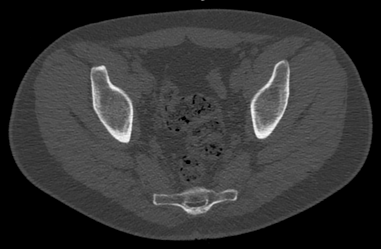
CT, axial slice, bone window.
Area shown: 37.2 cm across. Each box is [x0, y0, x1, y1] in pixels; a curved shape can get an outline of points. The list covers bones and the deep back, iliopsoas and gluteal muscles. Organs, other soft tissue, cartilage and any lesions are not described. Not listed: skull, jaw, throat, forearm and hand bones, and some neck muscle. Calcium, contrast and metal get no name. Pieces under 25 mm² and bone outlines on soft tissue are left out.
Pelvis.
Left ilium: [250, 59, 290, 139]. Right ilium: [90, 65, 133, 142]. The sacrum is at [154, 187, 237, 215]. Left gluteus maximus at outline 337,133 333,149 316,169 254,209 241,210 237,206 238,199 249,189 252,180 267,167. The right gluteus maximus is at outline 49,142 60,143 133,179 153,205 153,215 138,215 117,199 72,175 53,156. Left gluteus medius at [272, 54, 342, 153]. Right gluteus medius at [37, 68, 94, 152]. The left gluteus minimus is at [281, 57, 310, 130]. The right gluteus minimus is at outline 73,63 82,68 86,104 108,138 87,129 67,101 67,70. Left iliopsoas at [241, 39, 292, 95]. Right iliopsoas: [86, 47, 139, 96].